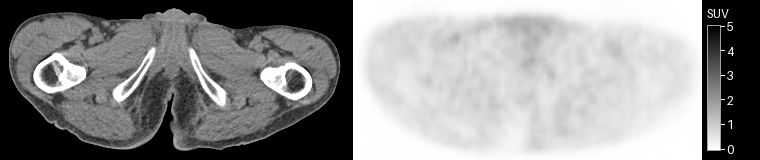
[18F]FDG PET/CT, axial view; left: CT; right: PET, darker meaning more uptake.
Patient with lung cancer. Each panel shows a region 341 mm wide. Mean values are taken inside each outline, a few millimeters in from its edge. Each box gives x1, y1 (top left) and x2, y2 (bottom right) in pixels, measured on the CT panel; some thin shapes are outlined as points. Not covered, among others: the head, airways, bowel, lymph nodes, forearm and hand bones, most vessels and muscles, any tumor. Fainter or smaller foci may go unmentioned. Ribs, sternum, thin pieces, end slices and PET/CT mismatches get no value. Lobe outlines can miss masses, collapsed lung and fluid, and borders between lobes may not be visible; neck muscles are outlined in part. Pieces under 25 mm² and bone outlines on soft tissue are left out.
The slice passes through the pelvis.
The left gluteus maximus is at x1=199 y1=105 x2=276 y2=138, SUVmean 0.7. Right gluteus maximus x1=59 y1=102 x2=132 y2=135: SUVmean 0.6. Left inferior pubic (ischiopubic) ramus and ischium, outline 188,48 195,52 207,77 226,93 222,106 211,98 200,83 188,57, SUVmean 0.8. The right inferior pubic (ischiopubic) ramus and ischium are at outline 153,47 155,54 152,61 136,86 127,97 117,101 113,95 114,88 137,71, SUVmean 0.9. Left femur, x1=261 y1=62 x2=311 y2=100, SUVmean 0.5. Right femur x1=33 y1=53 x2=84 y2=93: SUVmean 0.6.